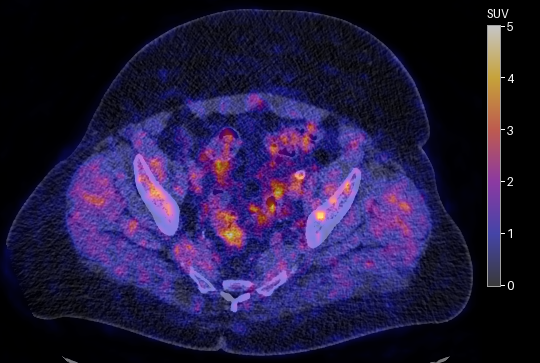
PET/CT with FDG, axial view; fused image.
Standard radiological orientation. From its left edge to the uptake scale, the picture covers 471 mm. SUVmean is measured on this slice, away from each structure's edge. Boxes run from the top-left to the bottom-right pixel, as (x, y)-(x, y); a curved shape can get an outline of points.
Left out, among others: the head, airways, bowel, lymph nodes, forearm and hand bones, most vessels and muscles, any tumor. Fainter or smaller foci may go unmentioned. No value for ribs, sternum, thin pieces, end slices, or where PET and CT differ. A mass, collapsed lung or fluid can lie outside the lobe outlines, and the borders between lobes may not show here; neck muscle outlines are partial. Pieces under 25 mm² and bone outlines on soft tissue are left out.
The slice passes through the pelvis.
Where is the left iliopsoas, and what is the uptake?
At (301, 148)-(360, 208); SUVmean 1.3.
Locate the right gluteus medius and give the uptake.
At (69, 154)-(125, 230); SUVmean 1.7.
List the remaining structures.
Right gluteus maximus: (72, 225)-(194, 308); SUVmean 1.1
Right external iliac artery: (186, 158)-(194, 167)
Left gluteus maximus: (274, 251)-(413, 313); SUVmean 1.1
Left ilium: (306, 168)-(360, 247); SUVmean 1.7
Right ilium: (134, 154)-(179, 234); SUVmean 2.0
Right iliopsoas: (134, 134)-(185, 197); SUVmean 1.4
Right gluteus minimus: outline (120, 149) (130, 160) (131, 181) (153, 220) (151, 227) (127, 210) (115, 184) (115, 154); SUVmean 0.9
Sacrum: (220, 280)-(253, 311) and (255, 271)-(287, 294) and (189, 268)-(216, 293); SUVmean 1.2
Left gluteus minimus: outline (369, 169) (379, 169) (385, 175) (385, 181) (377, 189) (364, 216) (350, 230) (338, 234) (338, 225) (357, 201) (361, 180); SUVmean 1.0
Left external iliac artery: (295, 169)-(305, 179)
Right external iliac vein: (189, 168)-(202, 185)
Left external iliac vein: (289, 180)-(302, 199)
Left gluteus medius: (323, 174)-(425, 257); SUVmean 1.6
There is also increased uptake at (225, 232)-(234, 238) (peak SUV 4.9 in this picture), outside the named organs.